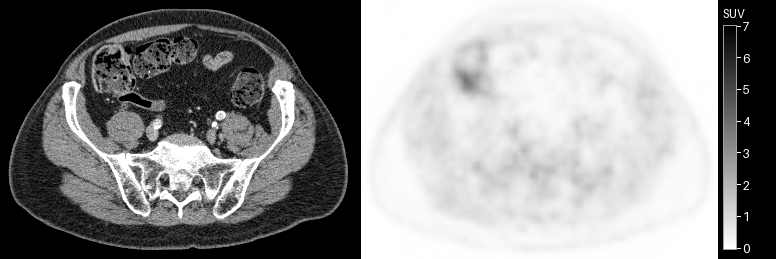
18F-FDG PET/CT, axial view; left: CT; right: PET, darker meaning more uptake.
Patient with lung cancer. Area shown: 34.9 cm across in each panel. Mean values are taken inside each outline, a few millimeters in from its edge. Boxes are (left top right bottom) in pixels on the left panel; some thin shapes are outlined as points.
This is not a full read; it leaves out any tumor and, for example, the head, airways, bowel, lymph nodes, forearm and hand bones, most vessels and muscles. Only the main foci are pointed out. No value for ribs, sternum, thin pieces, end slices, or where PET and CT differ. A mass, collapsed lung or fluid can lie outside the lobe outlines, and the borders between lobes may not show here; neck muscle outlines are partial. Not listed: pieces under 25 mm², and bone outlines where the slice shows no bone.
Pelvis.
The left iliac artery is at (216 110 226 118). Right iliac artery: (151 119 161 128). Left iliac vein at (207 130 216 143). Right iliac vein at (145 126 158 140). The left paraspinal muscles are at (185 203 210 223), mean SUV 0.7. The right paraspinal muscles are at (150 201 175 225), mean SUV 0.7. The left gluteus maximus is at (237 181 290 218), mean SUV 0.7. Right gluteus maximus, (59 175 129 223), mean SUV 0.9. Left gluteus medius outline 302,104 309,107 313,118 309,157 303,165 269,185 250,191 257,170 284,146 296,129: mean SUV 0.8. Right gluteus medius, outline 46,115 55,116 62,131 113,176 113,188 82,177 46,155 42,145, mean SUV 0.8. Right gluteus minimus at (59 101 82 143). Left iliopsoas muscle (222 96 281 155): mean SUV 0.8. Right iliopsoas muscle, (77 99 142 152), mean SUV 0.7. Left iliac bone outline 276,79 292,84 292,125 256,164 238,208 224,217 216,217 213,210 217,198 239,168 240,161 261,155 282,128 282,109 273,91: mean SUV 1.0. The right iliac bone is at outline 70,81 79,84 75,99 79,126 100,149 110,155 124,153 124,160 146,199 147,203 142,204 146,214 137,214 127,205 110,164 71,129 63,100 63,84, mean SUV 1.1. The sacrum is at (127 141 239 217), mean SUV 1.2.